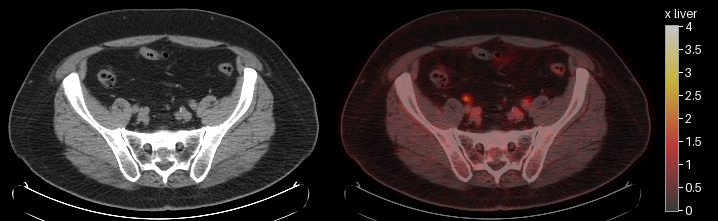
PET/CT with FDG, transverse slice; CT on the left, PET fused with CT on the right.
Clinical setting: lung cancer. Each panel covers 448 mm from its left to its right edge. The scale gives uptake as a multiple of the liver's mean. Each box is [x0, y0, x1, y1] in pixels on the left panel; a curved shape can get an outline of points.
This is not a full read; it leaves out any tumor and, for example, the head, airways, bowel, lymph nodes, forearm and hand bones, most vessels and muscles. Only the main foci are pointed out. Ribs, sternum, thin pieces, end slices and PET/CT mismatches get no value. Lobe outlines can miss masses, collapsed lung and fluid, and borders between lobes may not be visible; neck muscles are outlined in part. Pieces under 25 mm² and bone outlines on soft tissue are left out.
The slice passes through the pelvis.
The left iliac artery is at [190, 101, 195, 108]. Right iliac artery: [132, 105, 137, 112]. The left iliac vein is at [177, 111, 191, 120]. The right iliac vein is at [137, 109, 146, 120]. Left deep back muscles, [170, 172, 189, 186], mean uptake 0.4 times the liver's. Right deep back muscles [141, 171, 160, 186]: mean uptake 0.5 times the liver's. The left gluteus maximus is at [207, 147, 263, 184], mean uptake 0.3 times the liver's. Right gluteus maximus [65, 150, 122, 186]: mean uptake 0.3 times the liver's. The left gluteus medius is at outline 261,86 266,88 271,98 272,127 270,132 262,139 229,156 216,159 217,150 226,137 254,112, mean uptake 0.3 times the liver's. Right gluteus medius, [53, 101, 113, 162], mean uptake 0.4 times the liver's. Left gluteus minimus: [237, 105, 252, 122]. Right gluteus minimus: [71, 107, 83, 121]. The left iliopsoas is at [196, 75, 244, 125], mean uptake 0.3 times the liver's. Right iliopsoas [83, 91, 131, 128]: mean uptake 0.4 times the liver's. Left ilium outline 246,68 255,71 250,102 245,111 221,137 204,177 196,181 191,176 191,167 202,147 206,128 221,125 234,112 242,97: mean uptake 0.5 times the liver's. Right ilium, outline 72,73 77,74 81,96 89,113 104,127 110,130 121,130 120,136 137,167 139,175 134,181 123,174 113,150 102,134 72,105 63,84 64,79, mean uptake 0.5 times the liver's. The sacrum is at [122, 129, 203, 182], mean uptake 0.5 times the liver's.